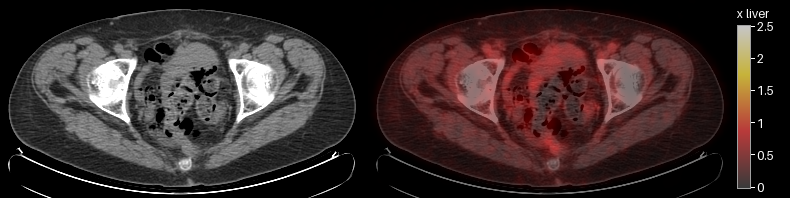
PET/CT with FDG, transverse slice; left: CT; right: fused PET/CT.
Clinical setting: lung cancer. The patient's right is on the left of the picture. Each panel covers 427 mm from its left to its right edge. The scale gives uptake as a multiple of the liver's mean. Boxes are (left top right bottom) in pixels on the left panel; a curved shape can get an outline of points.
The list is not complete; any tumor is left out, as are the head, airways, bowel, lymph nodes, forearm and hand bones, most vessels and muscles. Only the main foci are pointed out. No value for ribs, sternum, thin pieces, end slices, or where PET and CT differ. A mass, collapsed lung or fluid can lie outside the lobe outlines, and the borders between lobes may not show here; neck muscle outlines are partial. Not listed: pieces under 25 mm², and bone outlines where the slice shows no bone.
Pelvis.
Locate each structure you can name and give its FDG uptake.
Left external iliac or femoral artery: (239 44 248 52). Right external iliac or femoral artery at (114 45 122 53). Left external iliac or femoral vein: (230 50 240 58). The right external iliac or femoral vein is at (121 50 131 58). Left gluteus maximus, outline 310,100 314,101 314,109 298,127 227,163 215,167 209,165 208,159 218,146 233,140 278,111, mean uptake 0.2 times the liver's. Right gluteus maximus, outline 55,106 63,106 91,116 129,140 149,147 161,157 165,166 156,169 138,164 80,138 61,122 54,110, mean uptake 0.3 times the liver's. Left gluteus medius, (295 54 320 100), mean uptake 0.3 times the liver's. The right gluteus medius is at (33 56 65 104), mean uptake 0.4 times the liver's. Left gluteus minimus, (281 51 299 96), mean uptake 0.2 times the liver's. Right gluteus minimus, outline 70,61 72,63 71,79 87,98 87,102 78,99 60,84 61,72, mean uptake 0.4 times the liver's. Left iliopsoas (249 42 275 60): mean uptake 0.3 times the liver's. Right iliopsoas (85 42 108 60): mean uptake 0.4 times the liver's. Left ilium and acetabulum, (229 59 273 122), mean uptake 0.3 times the liver's. Right ilium and acetabulum, (91 59 135 122), mean uptake 0.4 times the liver's. Coccyx or lowest sacrum: (179 160 191 169). Left femur (247 65 278 97): mean uptake 0.1 times the liver's. Right femur, (86 68 117 97), mean uptake 0.2 times the liver's.